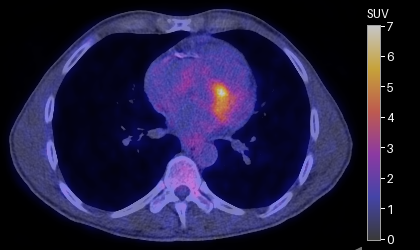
FDG PET/CT, transverse slice; PET fused with CT.
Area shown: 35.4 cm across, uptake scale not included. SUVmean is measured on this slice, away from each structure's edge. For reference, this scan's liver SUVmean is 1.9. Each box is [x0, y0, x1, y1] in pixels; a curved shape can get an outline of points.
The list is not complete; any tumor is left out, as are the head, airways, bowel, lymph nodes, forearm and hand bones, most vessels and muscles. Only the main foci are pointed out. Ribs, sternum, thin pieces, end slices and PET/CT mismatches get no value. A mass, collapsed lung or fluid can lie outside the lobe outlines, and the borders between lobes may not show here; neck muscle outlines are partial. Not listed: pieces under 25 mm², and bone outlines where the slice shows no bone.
The slice passes through the chest.
The left lower lobe is at [203, 126, 308, 207], SUVmean 0.6, well below the liver. Right lower lobe, [52, 109, 179, 210], SUVmean 0.4, well below the liver. Right middle lobe [55, 31, 187, 122]: SUVmean 0.4, well below the liver. Left upper lobe [215, 31, 310, 133]: SUVmean 0.5, well below the liver. The myocardium is at [215, 79, 253, 125], SUVmean 2.5, above the liver. The left atrium is at [168, 102, 222, 136], SUVmean 1.7, similar to the liver. The right atrium is at [143, 54, 190, 105], SUVmean 1.7, similar to the liver. The left ventricle is at [201, 82, 222, 108], SUVmean 3.5, above the liver. Right ventricle [186, 45, 248, 81]: SUVmean 1.6, below the liver. Aorta [194, 143, 217, 167]: SUVmean 1.6, below the liver. The left deep back muscles are at [186, 206, 234, 230], SUVmean 0.8. Right deep back muscles [129, 208, 177, 230]: SUVmean 0.9. The sternum is at [164, 19, 195, 31]. The vertebrae (parts of two levels) are at [150, 156, 212, 212] and [175, 204, 186, 221], SUVmean 2.1. Right ribs: [63, 45, 88, 73] and [46, 97, 53, 122] and [47, 142, 57, 170] and outline 161,181 164,185 163,189 147,204 125,215 114,216 117,211 127,208 147,196 and [61, 183, 86, 212]. The left ribs are at [286, 49, 307, 82] and [311, 109, 317, 139] and [298, 156, 311, 185] and outline 202,182 214,196 244,213 236,214 215,206 209,197 200,190 and [260, 192, 290, 218].